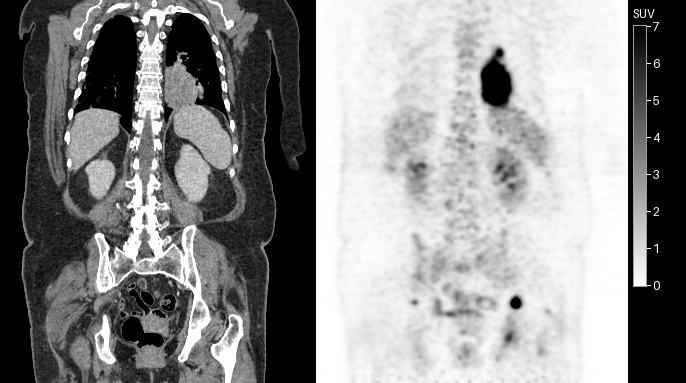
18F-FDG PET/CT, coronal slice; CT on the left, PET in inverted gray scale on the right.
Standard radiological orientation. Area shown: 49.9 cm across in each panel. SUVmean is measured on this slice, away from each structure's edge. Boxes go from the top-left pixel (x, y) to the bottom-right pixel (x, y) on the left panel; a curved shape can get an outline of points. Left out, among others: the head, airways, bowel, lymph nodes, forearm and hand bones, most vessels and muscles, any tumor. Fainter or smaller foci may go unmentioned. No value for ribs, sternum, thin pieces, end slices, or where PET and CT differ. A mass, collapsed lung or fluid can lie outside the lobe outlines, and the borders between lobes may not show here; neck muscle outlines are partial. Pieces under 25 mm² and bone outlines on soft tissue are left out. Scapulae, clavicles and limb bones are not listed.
The plane lies in the back part of the trunk.
| Structure | Location | Uptake |
|---|---|---|
| left kidney | (174, 144) to (209, 201) | SUVmean 3.4 |
| right kidney | (85, 158) to (114, 198) | SUVmean 3.3 |
| liver | (68, 108) to (118, 170) | SUVmean 2.0 |
| left lower lobe | (188, 48) to (226, 114) and (166, 35) to (179, 60) and (165, 107) to (171, 118) | SUVmean 0.6 |
| right lower lobe | (74, 39) to (135, 131) | SUVmean 0.8 |
| left upper lobe | (169, 12) to (213, 56) | SUVmean 0.6 |
| right upper lobe | (91, 14) to (135, 55) | SUVmean 0.7 |
| spleen | (173, 106) to (231, 168) | SUVmean 2.3 |
| left deep back muscles | (157, 0) to (174, 8) | - |
| right deep back muscles | (133, 0) to (151, 10) | - |
| right gluteus maximus | (48, 260) to (82, 344) | SUVmean 0.5 |
| left gluteus medius | (194, 232) to (235, 310) | SUVmean 0.7 |
| right gluteus medius | (86, 237) to (98, 291) | SUVmean 0.7 |
| left gluteus minimus | (206, 296) to (211, 301) | - |
| left hip bone | outline (191, 224) (195, 226) (192, 239) (192, 256) (196, 275) (199, 279) (199, 295) (207, 308) (209, 320) (199, 332) (199, 338) (187, 352) (187, 358) (179, 361) (178, 355) (188, 336) (188, 323) (190, 322) (194, 299) (193, 291) (183, 283) (183, 270) (185, 269) (183, 256) (185, 251) (182, 245) (182, 235) (183, 228) | SUVmean 1.7 away from the foci |
| right hip bone | (94, 233) to (111, 291) and (94, 315) to (114, 363) | SUVmean 1.8 |
| sacrum | (108, 244) to (182, 286) | SUVmean 2.1 |
| vertebrae (parts of 16 levels) | (152, 0) to (156, 6) and (135, 3) to (139, 8) and (143, 5) to (172, 17) and (141, 17) to (148, 23) and (157, 17) to (163, 25) and (143, 32) to (148, 45) and (153, 33) to (160, 45) and (141, 46) to (159, 60) and (140, 61) to (159, 73) and (139, 76) to (159, 88) and (138, 89) to (160, 103) and (138, 104) to (158, 118) and (136, 119) to (142, 133) and (151, 121) to (157, 133) and (134, 137) to (139, 148) and (154, 139) to (158, 146) and (133, 159) to (138, 168) and (152, 159) to (156, 168) and (126, 174) to (140, 205) and (147, 175) to (159, 193) and outline (133, 196) (135, 196) (135, 208) (138, 211) (141, 206) (151, 203) (152, 196) (157, 202) (166, 203) (168, 208) (158, 208) (157, 210) (155, 208) (152, 212) (150, 225) (148, 223) (148, 215) (144, 210) (140, 215) (140, 223) (136, 226) (134, 217) (136, 213) (132, 206) (129, 208) (127, 206) and (116, 203) to (119, 206) and outline (154, 214) (156, 221) (159, 224) (162, 224) (166, 221) (168, 223) (160, 229) (155, 227) (153, 234) (151, 235) (145, 226) (146, 224) (150, 227) (152, 225) and (130, 217) to (142, 240) and (148, 231) to (170, 247) and (126, 233) to (140, 250) | SUVmean 1.8 |
| right ribs | (108, 3) to (126, 11) and (131, 17) to (138, 21) and (93, 24) to (100, 32) and (136, 30) to (142, 36) and (86, 41) to (93, 48) and (139, 43) to (142, 50) and (82, 57) to (87, 64) and (137, 71) to (139, 76) and (77, 72) to (84, 80) and (136, 86) to (139, 91) and (74, 87) to (79, 99) and (135, 102) to (138, 110) and (68, 108) to (72, 118) and (133, 121) to (135, 127) and (65, 132) to (68, 143) and (130, 140) to (133, 147) and (68, 159) to (70, 166) | - |
| left ribs | (174, 5) to (187, 11) and (195, 14) to (208, 23) and (165, 20) to (170, 25) and (160, 31) to (164, 38) and (212, 35) to (217, 43) and (158, 44) to (162, 51) and (216, 51) to (221, 60) and (219, 66) to (224, 73) and (221, 81) to (226, 91) and (224, 99) to (229, 110) and (230, 121) to (234, 131) and (157, 142) to (160, 149) and (233, 144) to (236, 152) and (230, 168) to (234, 176) | - |
Increased uptake in or close to the left kidney lies at (179, 162) to (188, 172), (185, 165) to (198, 180) and (192, 184) to (198, 189); brightest of these: peak SUV 6.1 in this picture. Increased uptake in or close to the right kidney lies at (96, 163) to (109, 172); peak SUV 5.1 in this picture.
An area of increased uptake lies in the chest, left of the midline, next to the left lower lobe and the spleen, covering (164, 46) to (196, 108); peak above SUV 7, the top of the scale. There is a focus of increased uptake in the left hip bone (peak above SUV 7, the top of the scale), at (194, 296) to (204, 308). There is a focus of increased uptake in the left hip bone (peak SUV 5.6 in this picture), at (190, 332) to (195, 341).
Further areas of uptake in the abdomen or pelvis: (131, 312) to (137, 315); peak SUV 4.9 in this picture.